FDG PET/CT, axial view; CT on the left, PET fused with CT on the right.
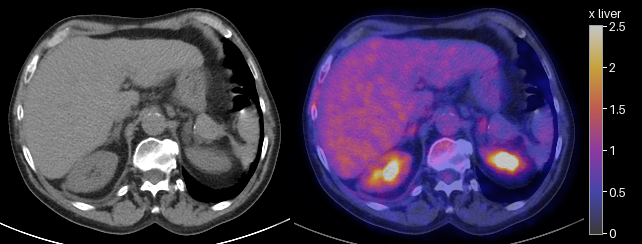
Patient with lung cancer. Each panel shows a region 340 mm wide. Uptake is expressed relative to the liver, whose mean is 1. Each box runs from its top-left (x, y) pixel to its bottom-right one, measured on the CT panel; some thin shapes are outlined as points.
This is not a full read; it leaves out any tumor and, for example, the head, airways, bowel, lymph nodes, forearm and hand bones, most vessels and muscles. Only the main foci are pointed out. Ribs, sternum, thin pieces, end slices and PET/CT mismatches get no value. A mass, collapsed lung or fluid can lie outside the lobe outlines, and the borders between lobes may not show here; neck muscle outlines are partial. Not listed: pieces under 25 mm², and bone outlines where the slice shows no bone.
Lower chest and upper abdomen.
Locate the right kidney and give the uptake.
At (66, 151) to (117, 192); mean uptake 2.0 times the liver's.
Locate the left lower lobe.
Outline (257, 163) (252, 175) (235, 196) (218, 201) (200, 201) (192, 196) (182, 173) (185, 171) (205, 188) (223, 190) (239, 183) (249, 173) (250, 167) and outline (226, 47) (239, 51) (243, 57) (253, 78) (246, 82) (250, 87) (254, 83) (255, 92) (251, 92) (246, 87) (244, 76) (236, 73) (235, 65) (228, 57).
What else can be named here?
Left upper lobe: (226, 40) to (237, 51)
Aorta: (141, 112) to (166, 134); mean uptake 0.8 times the liver's
Left ribs: (248, 61) to (256, 78) and (260, 98) to (264, 111) and (261, 137) to (267, 157) and (177, 180) to (183, 189) and (212, 201) to (230, 209)
Right deep back muscles: (98, 196) to (148, 223); mean uptake 0.4 times the liver's
Vertebrae (parts of three levels): (134, 138) to (172, 166) and (141, 159) to (175, 173) and (141, 180) to (176, 195) and (153, 208) to (157, 212); mean uptake 1.1 times the liver's
Right ribs: (25, 65) to (34, 81) and (17, 106) to (22, 119) and (23, 146) to (34, 169) and (117, 187) to (126, 195) and (72, 203) to (92, 209)
Liver: (23, 37) to (203, 178); here 1.0 times the whole liver's mean
Inferior vena cava: (112, 106) to (130, 120)
Spleen: (240, 111) to (250, 119)
Stomach: (174, 67) to (209, 112); mean uptake 0.7 times the liver's
Right adrenal gland: (107, 122) to (121, 143)
Left adrenal gland: (181, 113) to (188, 116)
Left kidney: (186, 147) to (230, 171); above 2.5 times the liver's mean, the top of the scale
Left deep back muscles: (161, 195) to (206, 223); mean uptake 0.3 times the liver's
Increased uptake in or close to the left kidney lies at (197, 152) to (224, 170); peak above 2.5 times the liver's mean, the top of the scale. Increased uptake in or close to the right kidney lies at (80, 159) to (104, 180); peak above 2.5 times the liver's mean, the top of the scale.